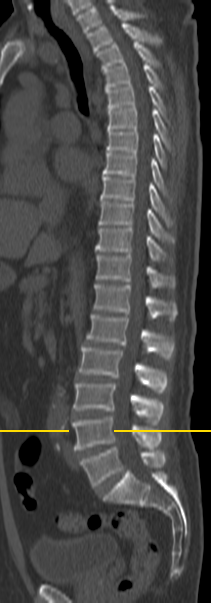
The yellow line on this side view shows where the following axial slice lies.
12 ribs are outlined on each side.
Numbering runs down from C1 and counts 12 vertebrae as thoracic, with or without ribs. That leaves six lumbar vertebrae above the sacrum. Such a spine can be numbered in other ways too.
The line crosses the L5 vertebral body.
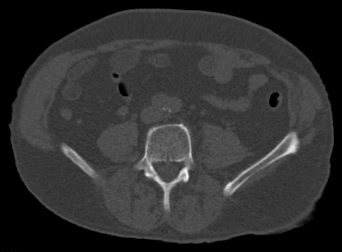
CT, axial slice, bone window.
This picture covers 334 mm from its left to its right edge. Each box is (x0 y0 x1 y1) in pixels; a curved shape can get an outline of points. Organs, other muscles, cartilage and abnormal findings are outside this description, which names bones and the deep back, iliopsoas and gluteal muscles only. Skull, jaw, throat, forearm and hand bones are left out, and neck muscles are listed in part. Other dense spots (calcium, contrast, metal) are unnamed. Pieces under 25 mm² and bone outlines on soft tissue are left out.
On this slice:
L5: (136 124 192 211)
Left iliac bone: outline 290,130 297,132 297,151 259,169 225,197 222,192 225,185 271,152
Right iliac bone: outline 62,142 81,156 100,178 94,180 78,164 67,157 61,149
Left paraspinal muscles: (175 182 220 229)
Right paraspinal muscles: (105 175 161 226)
Left gluteus medius: (247 167 278 186)
Left psoas muscle: (202 125 241 166)
Right psoas muscle: (99 122 138 160)